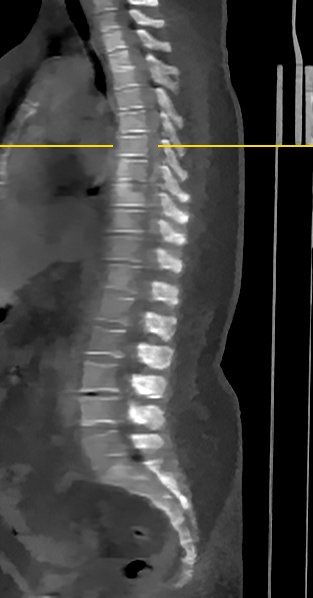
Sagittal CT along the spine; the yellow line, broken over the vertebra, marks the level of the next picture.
The line crosses the T7 vertebral body.
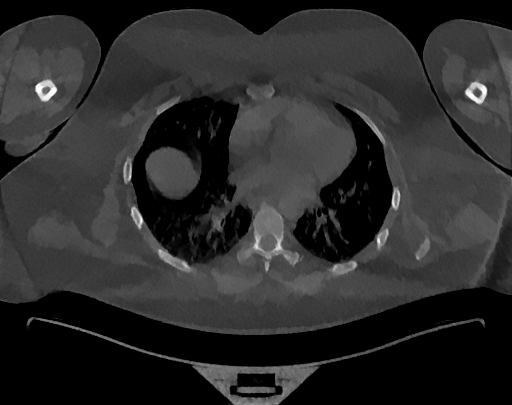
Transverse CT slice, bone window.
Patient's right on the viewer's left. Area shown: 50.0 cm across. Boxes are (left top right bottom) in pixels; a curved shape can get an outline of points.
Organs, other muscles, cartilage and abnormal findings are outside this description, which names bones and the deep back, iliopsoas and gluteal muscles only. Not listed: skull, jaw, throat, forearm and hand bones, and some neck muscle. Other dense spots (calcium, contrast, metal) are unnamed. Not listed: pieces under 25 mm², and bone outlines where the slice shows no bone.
Part of T6: (265 262 269 269). T7 at (253 206 283 241) and (238 246 297 264). Left rib 4: (352 108 384 143). Left rib 5: (392 187 399 209). Left rib 6: (377 228 388 249). Left rib 7 at (332 261 356 275). Right rib 4: (157 96 180 113). Right rib 5: (123 156 131 183). The right rib 6 is at (131 205 142 229). Right rib 7: (157 248 190 272). Left humerus: (465 80 487 103). The right humerus is at (34 78 56 100). Left scapula at (418 239 429 258). The left paraspinal muscles are at (272 261 311 284). The right paraspinal muscles are at (217 258 262 284).